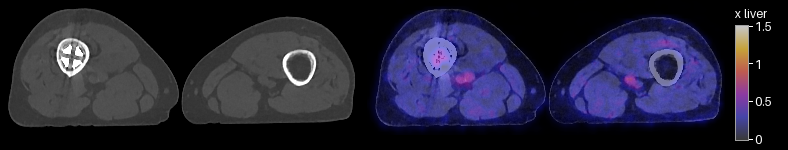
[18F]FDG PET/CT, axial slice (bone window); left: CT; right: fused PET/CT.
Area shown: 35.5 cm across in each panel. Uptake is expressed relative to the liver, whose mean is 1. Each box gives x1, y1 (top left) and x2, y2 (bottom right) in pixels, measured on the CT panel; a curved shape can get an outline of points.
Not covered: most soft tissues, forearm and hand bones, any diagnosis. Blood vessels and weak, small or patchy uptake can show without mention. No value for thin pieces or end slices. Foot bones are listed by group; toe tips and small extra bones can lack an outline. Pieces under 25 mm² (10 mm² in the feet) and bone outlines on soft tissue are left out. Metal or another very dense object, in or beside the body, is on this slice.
Thighs.
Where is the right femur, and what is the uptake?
At x1=56 y1=35 x2=89 y2=76; about 0.3 x liver.
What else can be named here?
Left femur: x1=282 y1=48 x2=317 y2=85; about 0.1 x liver